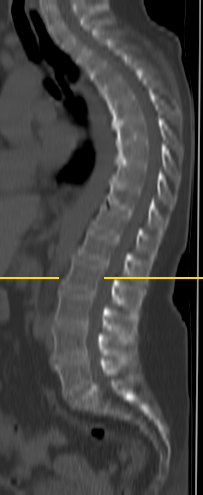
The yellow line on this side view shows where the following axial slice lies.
Level: L2.
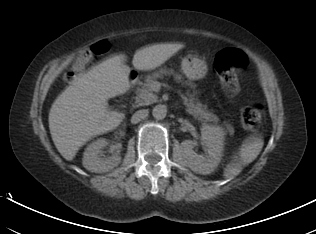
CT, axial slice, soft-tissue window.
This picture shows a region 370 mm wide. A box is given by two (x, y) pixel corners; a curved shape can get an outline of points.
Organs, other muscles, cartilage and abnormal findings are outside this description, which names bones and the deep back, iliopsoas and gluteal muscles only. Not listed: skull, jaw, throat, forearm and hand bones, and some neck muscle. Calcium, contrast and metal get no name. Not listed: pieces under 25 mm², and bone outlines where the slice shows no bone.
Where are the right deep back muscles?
At (95, 175)-(148, 198).
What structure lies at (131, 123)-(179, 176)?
L2 vertebra.
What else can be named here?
Right 12th rib: (74, 167)-(84, 174)
Left psoas: (173, 141)-(181, 159)
Right psoas: (125, 140)-(134, 162)
Left 12th rib: (217, 180)-(228, 184)
Left deep back muscles: (160, 173)-(209, 200)
Left 11th rib: (268, 138)-(273, 147)
Part of L1: (141, 168)-(164, 193)